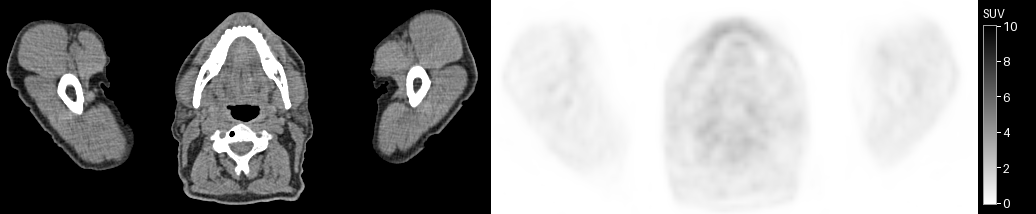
18F-FDG PET/CT, axial slice; CT on the left, PET in inverted gray scale on the right.
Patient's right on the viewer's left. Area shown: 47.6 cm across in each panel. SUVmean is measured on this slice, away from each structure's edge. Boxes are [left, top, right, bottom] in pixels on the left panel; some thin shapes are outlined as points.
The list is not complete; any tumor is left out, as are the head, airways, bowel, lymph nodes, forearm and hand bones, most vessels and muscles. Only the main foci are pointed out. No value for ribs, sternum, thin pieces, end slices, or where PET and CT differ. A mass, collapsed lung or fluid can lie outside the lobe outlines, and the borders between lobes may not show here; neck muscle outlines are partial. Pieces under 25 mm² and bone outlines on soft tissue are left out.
Level of the middle cervical spine.
Structures:
Left humerus: [407, 65, 429, 107]; mean SUV 0.8
Right humerus: [58, 73, 83, 114]; mean SUV 0.9
Cervical vertebra: [212, 125, 271, 173]; mean SUV 1.8